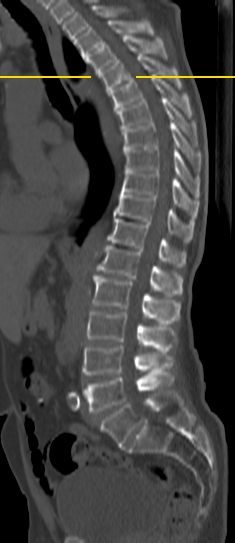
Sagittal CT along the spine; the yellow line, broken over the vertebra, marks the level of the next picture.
The slice is at T5.
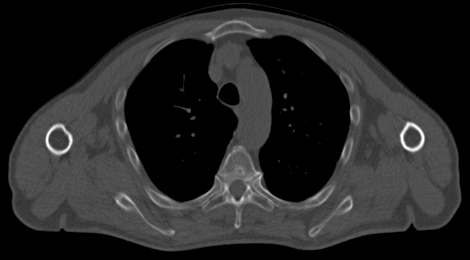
Transverse CT slice, bone window.
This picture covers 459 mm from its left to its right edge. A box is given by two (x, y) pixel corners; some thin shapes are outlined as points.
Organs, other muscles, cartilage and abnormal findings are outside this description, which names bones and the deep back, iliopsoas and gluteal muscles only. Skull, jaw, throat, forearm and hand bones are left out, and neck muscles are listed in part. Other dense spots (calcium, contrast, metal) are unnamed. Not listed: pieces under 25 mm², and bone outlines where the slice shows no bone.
Anatomy:
- T5 vertebra: (218, 145)-(256, 181) and (234, 205)-(240, 227)
- Part of T6: outline (226, 182) (235, 201) (240, 200) (246, 185) (250, 185) (255, 194) (273, 207) (268, 210) (248, 201) (223, 203) (203, 210) (203, 205) (223, 192)
- Left 2nd rib: (305, 40)-(325, 60)
- Left 3rd rib: (340, 73)-(353, 92)
- Left 4th rib: (351, 105)-(359, 126)
- Left 5th rib: (340, 139)-(351, 164)
- Left 6th rib: outline (329, 185) (333, 185) (333, 189) (327, 198) (316, 206) (297, 209) (285, 207) (283, 203) (285, 201) (300, 204) and (253, 174)-(281, 205)
- Right 2nd rib: (144, 40)-(171, 64)
- Right 3rd rib: (115, 88)-(125, 109)
- Right 4th rib: (117, 119)-(127, 140)
- Right 5th rib: (128, 147)-(139, 172)
- Right 6th rib: outline (216, 176) (221, 186) (217, 194) (202, 204) (198, 201) (196, 206) (194, 204) (182, 209) (158, 206) (146, 190) (150, 188) (155, 193) (184, 204) (205, 194) (213, 186)
- Sternum: (208, 20)-(261, 39)
- Left humerus: (399, 121)-(424, 152)
- Right humerus: (45, 122)-(72, 155)
- Left scapula: outline (347, 195) (352, 197) (351, 208) (343, 214) (333, 216) (318, 233) (311, 236) (309, 231) (329, 216)
- Right scapula: outline (119, 191) (130, 197) (151, 224) (163, 230) (172, 229) (173, 233) (164, 234) (148, 224) (136, 212) (126, 211) (120, 207) (115, 198)
- Left deep back muscles: (243, 205)-(274, 226)
- Right deep back muscles: (200, 205)-(233, 226)